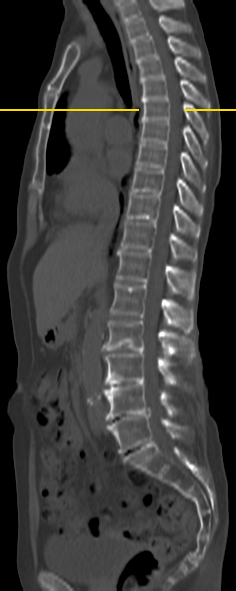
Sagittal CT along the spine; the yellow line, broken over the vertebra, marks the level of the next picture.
The slice is at T6.
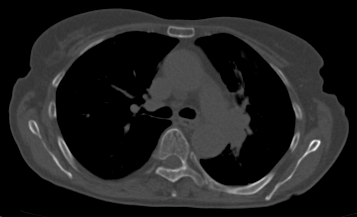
CT, axial slice, bone window.
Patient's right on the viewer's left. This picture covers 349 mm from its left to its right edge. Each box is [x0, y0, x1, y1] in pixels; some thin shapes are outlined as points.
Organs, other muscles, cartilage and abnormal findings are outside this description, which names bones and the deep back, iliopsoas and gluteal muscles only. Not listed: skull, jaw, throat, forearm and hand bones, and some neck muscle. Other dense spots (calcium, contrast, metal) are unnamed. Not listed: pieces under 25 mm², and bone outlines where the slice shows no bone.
| Structure | Location |
|---|---|
| part of T5 | [172, 190, 176, 197] |
| T6 vertebra | [155, 128, 203, 186] |
| left 3rd rib | [271, 65, 289, 85] |
| left 4th rib | [293, 103, 301, 119] |
| left 5th rib | [290, 133, 298, 152] |
| left 6th rib | outline 202,171 214,182 231,188 245,187 268,174 272,176 256,192 230,193 211,188 and [191, 155, 200, 169] |
| right 3rd rib | [79, 39, 101, 55] |
| right 4th rib | [53, 73, 64, 87] |
| right 5th rib | [49, 102, 55, 118] |
| right 6th rib | [59, 137, 78, 170] |
| sternum | [167, 26, 194, 37] |
| left scapula | outline 313,139 320,141 319,146 307,154 300,161 290,178 266,199 274,187 292,172 297,161 |
| right scapula | [28, 120, 71, 177] |
| left deep back muscles | [179, 180, 209, 198] |
| right deep back muscles | [136, 177, 169, 195] |